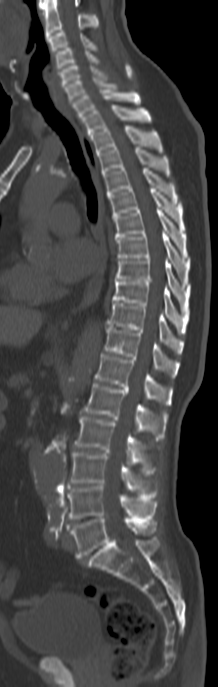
Sagittal CT following the curve of the spine, bone window.
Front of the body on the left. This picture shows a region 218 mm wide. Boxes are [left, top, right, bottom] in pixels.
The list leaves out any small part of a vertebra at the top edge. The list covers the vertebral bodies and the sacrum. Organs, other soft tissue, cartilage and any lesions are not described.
The C2 vertebra is at [44, 0, 61, 35] (cut by the top edge). C3 at [50, 33, 66, 49]. The C4 vertebra is at [56, 50, 71, 65]. C5: [61, 66, 77, 80]. C6 at [66, 82, 82, 97]. C7 at [75, 98, 93, 113]. The T1 vertebra is at [84, 113, 103, 130]. T2 at [92, 132, 112, 149]. The T3 vertebra is at [100, 150, 121, 169]. The T4 vertebra is at [106, 171, 128, 191]. The T5 vertebra is at [109, 192, 136, 213]. T6: [116, 213, 144, 235]. The T7 vertebra is at [117, 237, 148, 257]. T8: [119, 261, 148, 281]. The T9 vertebra is at [116, 282, 148, 304]. T10: [111, 303, 145, 329]. T11: [106, 330, 139, 356]. T12: [98, 357, 132, 385]. L1: [87, 385, 122, 416]. L2 at [78, 417, 112, 446]. L3: [72, 453, 105, 482]. L4 at [68, 486, 103, 518]. L5 at [73, 519, 107, 554]. Sacrum and coccyx at [87, 540, 184, 677].